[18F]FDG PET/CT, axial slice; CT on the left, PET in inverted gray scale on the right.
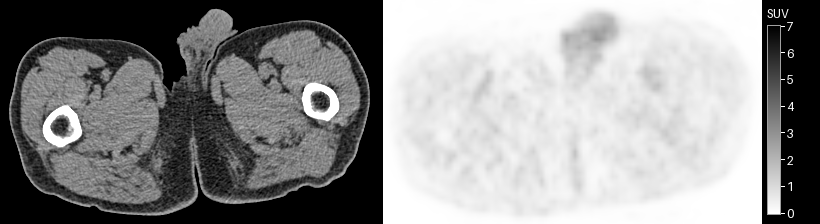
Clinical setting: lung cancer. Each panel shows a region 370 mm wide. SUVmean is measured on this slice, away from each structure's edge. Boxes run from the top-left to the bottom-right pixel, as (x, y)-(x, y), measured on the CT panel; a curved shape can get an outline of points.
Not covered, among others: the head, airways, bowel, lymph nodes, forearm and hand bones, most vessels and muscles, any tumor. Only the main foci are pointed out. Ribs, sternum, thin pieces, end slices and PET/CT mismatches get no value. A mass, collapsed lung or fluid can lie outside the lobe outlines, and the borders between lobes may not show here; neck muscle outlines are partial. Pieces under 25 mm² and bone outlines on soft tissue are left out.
Level of the upper thighs, below the pelvic bones.
Left gluteus maximus, (259, 130)-(334, 180), SUVmean 0.8. The right gluteus maximus is at (51, 155)-(155, 200), SUVmean 0.6. The left femur is at (302, 82)-(338, 120), SUVmean 0.5. The right femur is at (43, 105)-(81, 146), SUVmean 0.5.